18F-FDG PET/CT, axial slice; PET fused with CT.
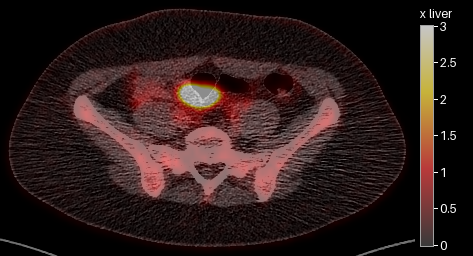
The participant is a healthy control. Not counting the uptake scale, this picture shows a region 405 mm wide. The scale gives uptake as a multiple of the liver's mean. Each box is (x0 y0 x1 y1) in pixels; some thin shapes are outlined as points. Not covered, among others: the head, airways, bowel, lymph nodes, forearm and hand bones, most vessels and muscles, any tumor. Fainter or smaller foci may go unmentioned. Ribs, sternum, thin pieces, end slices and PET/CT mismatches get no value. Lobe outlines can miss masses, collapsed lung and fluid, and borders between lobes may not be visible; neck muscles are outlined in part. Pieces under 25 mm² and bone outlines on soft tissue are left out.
Pelvic level.
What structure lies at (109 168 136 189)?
Right gluteus maximus, mean uptake 0.2 times the liver's.
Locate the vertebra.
At (186 126 228 139).
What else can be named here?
Left ilium: outline 326,97 333,99 338,106 335,124 320,130 282,163 274,177 270,196 259,201 254,187 255,171 266,165 272,151 287,145 316,118; mean uptake 0.6 times the liver's
Left deep back muscles: (214 182 250 206); mean uptake 0.2 times the liver's
Right deep back muscles: (166 179 201 202); mean uptake 0.2 times the liver's
Right ilium: outline 83,94 118,131 141,142 150,158 161,166 164,186 158,195 149,195 143,189 140,166 130,152 96,125 75,116 75,99; mean uptake 0.6 times the liver's
Left iliopsoas: (232 100 319 147); mean uptake 0.2 times the liver's
Left gluteus medius: outline 328,126 333,130 330,142 298,176 282,181 280,173 285,163; mean uptake 0.2 times the liver's
Right gluteus medius: outline 83,123 94,126 124,148 133,157 138,172 128,172 106,155 83,132; mean uptake 0.2 times the liver's
Left gluteus maximus: (285 185 293 190)
Right iliac artery: (174 110 184 116)
Left iliac vein: (228 123 239 136)
Right iliac vein: (175 116 188 129)
Right iliopsoas: (97 102 174 141); mean uptake 0.3 times the liver's
Sacrum: (148 143 268 195); mean uptake 0.6 times the liver's
There is increased uptake at (178 84 219 107) (peak above 3 times the liver's mean, the top of the scale).